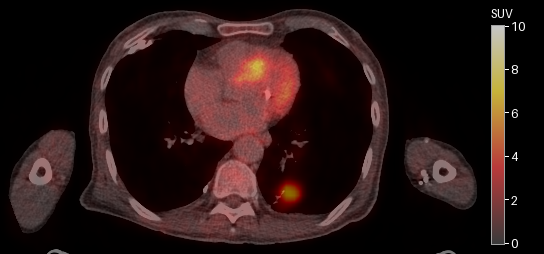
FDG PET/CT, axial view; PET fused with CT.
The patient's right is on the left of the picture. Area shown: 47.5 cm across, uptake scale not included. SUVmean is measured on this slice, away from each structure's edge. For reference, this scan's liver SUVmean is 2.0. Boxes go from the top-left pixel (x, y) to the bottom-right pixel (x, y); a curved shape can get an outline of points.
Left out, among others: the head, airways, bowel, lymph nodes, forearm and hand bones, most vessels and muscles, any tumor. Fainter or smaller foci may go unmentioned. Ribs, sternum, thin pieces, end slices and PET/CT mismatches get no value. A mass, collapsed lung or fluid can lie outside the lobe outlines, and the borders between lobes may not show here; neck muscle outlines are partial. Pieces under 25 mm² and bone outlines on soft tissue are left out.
The slice passes through the chest.
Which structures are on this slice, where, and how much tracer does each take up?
Left lower lobe, (257, 98) to (371, 213), SUVmean about 0.4, well below the liver. Right lower lobe, (108, 106) to (231, 210), SUVmean about 0.3, well below the liver. The right middle lobe is at (106, 30) to (217, 119), SUVmean about 0.4, well below the liver. Left upper lobe (283, 29) to (370, 120): SUVmean about 0.4, well below the liver. The myocardium is at outline (271, 47) (291, 50) (304, 69) (304, 86) (299, 99) (282, 116) (274, 116) (271, 110) (286, 99) (294, 82) (291, 63) (284, 56) (271, 57) (250, 79) (235, 80) (252, 58), SUVmean about 3.9, above the liver. Left atrium, (206, 100) to (268, 136), SUVmean about 1.6, below the liver. The right atrium is at (180, 66) to (220, 119), SUVmean about 1.7, similar to the liver. The left ventricle is at (232, 57) to (293, 111), SUVmean about 3.0, above the liver. Right ventricle, (208, 40) to (270, 83), SUVmean about 1.5, below the liver. The aorta is at (234, 135) to (264, 162), SUVmean about 1.5, below the liver. Left deep back muscles, (238, 218) to (290, 236), SUVmean about 1.0. The right deep back muscles are at (185, 215) to (228, 233), SUVmean about 1.4. The left humerus is at (433, 160) to (455, 182), SUVmean about 0.7. Right humerus, (29, 158) to (51, 184), SUVmean about 0.9. The sternum is at (217, 22) to (272, 35). The vertebra is at (214, 160) to (256, 197) and (209, 204) to (254, 222), SUVmean about 2.0. The right ribs are at (124, 30) to (150, 48) and (101, 67) to (111, 89) and (100, 110) to (107, 133) and (106, 152) to (116, 182) and (131, 200) to (160, 219). Left ribs at (328, 28) to (348, 46) and (363, 66) to (374, 83) and (371, 103) to (377, 126) and (362, 149) to (371, 177) and (318, 198) to (350, 225).
There is a focus of increased uptake in the left lung field, in or next to the left lower lobe (peak SUV 6.5 in this picture), at (278, 182) to (300, 203).